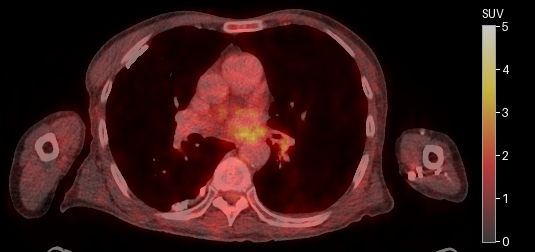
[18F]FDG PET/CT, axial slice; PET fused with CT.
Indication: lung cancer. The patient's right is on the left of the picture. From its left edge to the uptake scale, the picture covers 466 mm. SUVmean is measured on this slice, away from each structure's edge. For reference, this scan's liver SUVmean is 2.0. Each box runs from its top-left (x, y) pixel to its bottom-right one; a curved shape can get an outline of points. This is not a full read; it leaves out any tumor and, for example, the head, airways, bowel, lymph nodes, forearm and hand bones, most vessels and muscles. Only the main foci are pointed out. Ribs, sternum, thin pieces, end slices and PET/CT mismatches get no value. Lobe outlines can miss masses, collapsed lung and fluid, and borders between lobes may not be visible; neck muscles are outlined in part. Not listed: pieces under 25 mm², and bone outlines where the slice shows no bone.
Chest.
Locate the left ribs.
At (329, 32) to (354, 56) and (363, 78) to (371, 97) and (366, 117) to (374, 136) and (353, 155) to (366, 188) and outline (252, 187) (259, 203) (278, 217) (293, 220) (324, 214) (326, 217) (314, 225) (300, 227) (265, 221) (248, 199) (247, 194).
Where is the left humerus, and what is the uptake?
At (423, 145) to (443, 172); SUVmean 0.7.
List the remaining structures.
Sternum: (223, 20) to (262, 31)
Right deep back muscles: (196, 211) to (226, 230); SUVmean 1.3
Pulmonary artery: (222, 54) to (263, 93) and (178, 118) to (208, 136) and (287, 140) to (294, 145); SUVmean 1.6, below the liver
Right upper lobe: (107, 26) to (232, 139); SUVmean 0.3, well below the liver
Left deep back muscles: (236, 214) to (268, 233); SUVmean 0.9
Right lower lobe: (110, 135) to (234, 210); SUVmean 0.5, well below the liver
Left lower lobe: (253, 132) to (363, 211); SUVmean 0.4, well below the liver
Right middle lobe: (116, 107) to (151, 137)
Vertebrae (parts of two levels): (212, 158) to (249, 191) and (215, 198) to (226, 203) and (236, 198) to (246, 203) and (213, 201) to (246, 223)
Right humerus: (35, 133) to (58, 161); SUVmean 0.7
Left upper lobe: (235, 24) to (366, 142); SUVmean 0.4, well below the liver
Right ribs: (121, 37) to (148, 62) and (101, 81) to (111, 102) and (99, 121) to (106, 146) and (112, 166) to (128, 196) and outline (210, 189) (214, 192) (214, 197) (201, 214) (186, 219) (171, 218) (162, 214) (172, 214) (183, 206) (186, 209) (197, 206)
Aorta: (239, 140) to (269, 168) and (198, 72) to (228, 99); SUVmean 1.4, below the liver